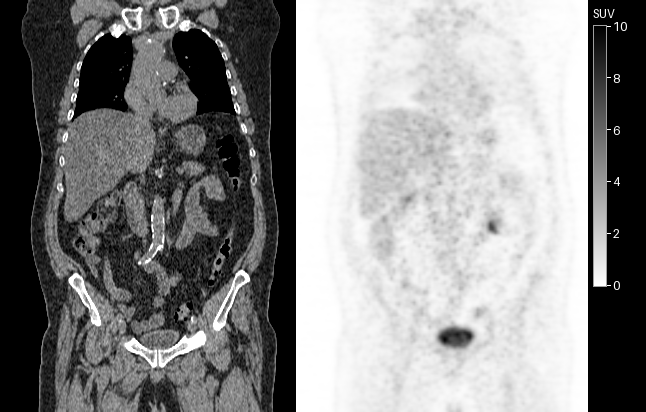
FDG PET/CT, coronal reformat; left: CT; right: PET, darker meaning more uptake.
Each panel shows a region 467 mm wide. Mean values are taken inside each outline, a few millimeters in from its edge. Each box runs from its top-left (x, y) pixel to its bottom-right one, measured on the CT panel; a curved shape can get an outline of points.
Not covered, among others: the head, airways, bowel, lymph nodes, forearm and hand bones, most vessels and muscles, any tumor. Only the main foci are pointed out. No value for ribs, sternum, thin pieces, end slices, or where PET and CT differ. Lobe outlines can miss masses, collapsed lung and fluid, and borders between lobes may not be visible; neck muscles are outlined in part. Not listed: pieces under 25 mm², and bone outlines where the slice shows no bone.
The plane lies in the middle of the trunk.
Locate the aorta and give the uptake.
At (133, 43) to (162, 100) and (151, 195) to (163, 246); SUVmean 1.6, below the liver.
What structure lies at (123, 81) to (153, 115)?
Right atrium, SUVmean 1.7, below the liver.
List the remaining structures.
Left ribs: (183, 21) to (192, 31) and (203, 30) to (208, 36) and (216, 39) to (220, 46) and (222, 52) to (225, 59) and (226, 69) to (229, 78) and (230, 86) to (234, 95) and (234, 103) to (238, 113) and (241, 124) to (245, 132) and (250, 148) to (253, 154) and (251, 174) to (254, 183)
Right clavicle: (121, 7) to (140, 29); SUVmean 1.6
Inferior vena cava: (134, 112) to (151, 126) and (135, 161) to (144, 171); SUVmean 2.1, similar to the liver
Right gluteus minimus: (73, 294) to (81, 315)
Left iliopsoas: outline (230, 277) (232, 277) (231, 289) (212, 318) (210, 329) (213, 336) (209, 338) (206, 331) (200, 327) (197, 321) (198, 315) (204, 303) and (210, 343) to (229, 370); SUVmean 0.9
Left gluteus medius: (244, 309) to (250, 321)
Left gluteus minimus: (230, 292) to (246, 327); SUVmean 0.8
Right external iliac or femoral vein: (118, 320) to (126, 334)
Left external iliac artery: (191, 315) to (196, 321)
Left ilium: outline (239, 270) (243, 270) (248, 275) (248, 280) (237, 288) (231, 306) (226, 313) (224, 325) (219, 329) (214, 329) (213, 322) (232, 287) (235, 273); SUVmean 1.5
Right iliopsoas: (86, 285) to (116, 338) and (85, 343) to (103, 364); SUVmean 0.9
Right external iliac artery: (116, 313) to (122, 321)
Right pubic bone: (124, 337) to (156, 366); SUVmean 1.8
Left ventricle: (166, 94) to (189, 115) and (161, 99) to (166, 102); SUVmean 1.7, below the liver
Left external iliac or femoral vein: (188, 320) to (195, 332)
Right ribs: (110, 26) to (114, 33) and (96, 32) to (102, 40) and (86, 45) to (88, 51) and (77, 62) to (81, 70) and (74, 79) to (78, 87) and (71, 94) to (75, 102) and (68, 110) to (72, 119) and (63, 133) to (67, 141) and (60, 155) to (62, 164)
Urinary bladder: (140, 330) to (178, 347); peak SUV 9.8 in this picture
Right upper lobe: (79, 36) to (131, 93); SUVmean 0.7, well below the liver
Liver: (63, 109) to (154, 222); SUVmean 2.2
Right common iliac artery: (138, 245) to (157, 263); SUVmean 2.0, similar to the liver
Stomach: (174, 125) to (205, 154); SUVmean 1.7, below the liver
Pulmonary artery: (157, 62) to (175, 80); SUVmean 1.5, below the liver
Left common iliac artery: (158, 247) to (160, 250)
Left upper lobe: (173, 30) to (234, 113); SUVmean 0.7, well below the liver
Right ilium: outline (73, 273) (81, 275) (84, 289) (97, 311) (99, 325) (92, 323) (88, 307) (68, 282); SUVmean 1.4
Pancreas: (182, 161) to (203, 175) and (136, 193) to (142, 205); SUVmean 1.4, below the liver
Left clavicle: (159, 6) to (178, 27); SUVmean 1.6
Left atrium: (157, 99) to (168, 113)
Portal and splenic vein: (176, 167) to (182, 173) and (110, 161) to (114, 162)
Right middle lobe: (74, 82) to (126, 117); SUVmean 0.7, well below the liver
Myocardium: outline (180, 86) (184, 86) (197, 97) (197, 108) (184, 121) (169, 121) (166, 116) (181, 116) (190, 108) (190, 99) (187, 96) (179, 93) (174, 95) (176, 88); SUVmean 1.6, below the liver
Left acetabulum and pubic bone: outline (197, 331) (203, 331) (203, 344) (197, 345) (184, 353) (178, 353) (175, 357) (169, 359) (164, 366) (161, 368) (159, 366) (158, 350) (175, 345) (183, 335) (191, 337); SUVmean 1.7
There is also increased uptake at (191, 221) to (200, 233) (peak SUV 7.2 in this picture), outside the named organs.